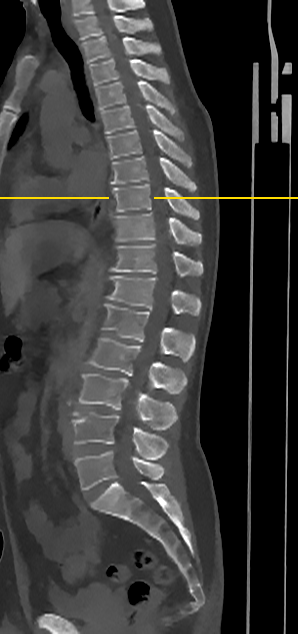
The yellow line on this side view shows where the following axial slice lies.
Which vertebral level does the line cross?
The slice is at T9.
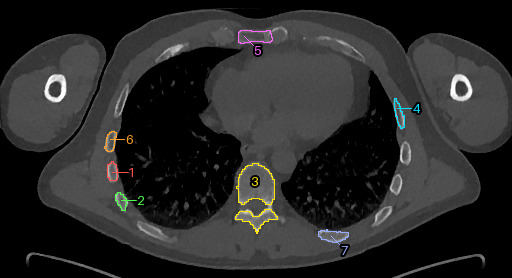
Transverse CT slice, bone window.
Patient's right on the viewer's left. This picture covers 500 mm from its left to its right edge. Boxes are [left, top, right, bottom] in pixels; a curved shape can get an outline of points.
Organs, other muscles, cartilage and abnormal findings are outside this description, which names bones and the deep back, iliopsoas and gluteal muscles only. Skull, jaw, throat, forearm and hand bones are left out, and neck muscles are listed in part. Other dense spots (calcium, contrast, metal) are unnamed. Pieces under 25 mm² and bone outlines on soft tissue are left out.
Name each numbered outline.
1: right 7th rib
2: right 8th rib
3: T9 vertebra
4: left 5th rib
5: sternum
6: right 6th rib
7: left 9th rib
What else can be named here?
Left 4th rib: [341, 41, 364, 60]
Left 6th rib: [400, 141, 410, 163]
Left 7th rib: [391, 174, 402, 194]
Left 8th rib: [372, 206, 391, 225]
Right 4th rib: [157, 49, 173, 60]
Right 5th rib: [115, 83, 128, 116]
Right 9th rib: [137, 221, 174, 240]
Left humerus: [450, 73, 472, 101]
Right humerus: [44, 73, 66, 102]
Left deep back muscles: [261, 223, 314, 251]
Right deep back muscles: [195, 223, 251, 253]